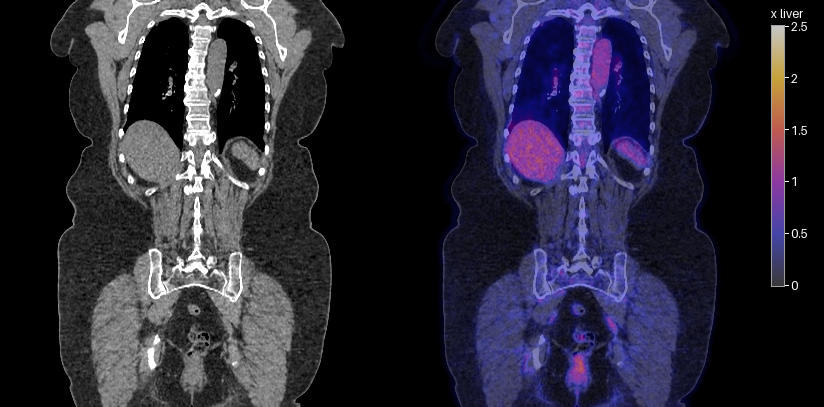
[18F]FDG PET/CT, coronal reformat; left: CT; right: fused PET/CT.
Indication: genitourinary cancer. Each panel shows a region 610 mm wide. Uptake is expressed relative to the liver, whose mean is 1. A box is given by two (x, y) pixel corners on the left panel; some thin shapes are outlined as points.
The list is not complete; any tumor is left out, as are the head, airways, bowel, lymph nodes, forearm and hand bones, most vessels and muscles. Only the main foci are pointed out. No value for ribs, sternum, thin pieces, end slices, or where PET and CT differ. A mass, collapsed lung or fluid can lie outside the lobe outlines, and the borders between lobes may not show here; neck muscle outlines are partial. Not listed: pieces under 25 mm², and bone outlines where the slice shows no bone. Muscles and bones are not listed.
The plane lies in the back part of the trunk.
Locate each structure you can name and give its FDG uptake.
| Structure | Location | Uptake |
|---|---|---|
| liver | (122, 122)-(178, 182) | mean uptake on this slice 1.1 times the whole liver's mean |
| lower lobe of the left lung | (217, 51)-(264, 150) | about 0.3 x liver |
| lower lobe of the right lung | (125, 54)-(186, 150) | about 0.4 x liver |
| upper lobe of the left lung | (217, 19)-(256, 52) | about 0.3 x liver |
| upper lobe of the right lung | (138, 19)-(187, 66) | about 0.3 x liver |
| spleen | (231, 142)-(259, 170) | about 0.7 x liver |
| aorta | (207, 40)-(226, 97) | about 0.9 x liver |